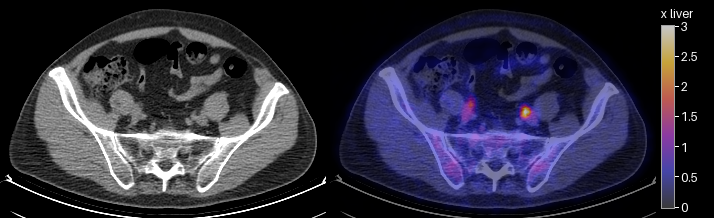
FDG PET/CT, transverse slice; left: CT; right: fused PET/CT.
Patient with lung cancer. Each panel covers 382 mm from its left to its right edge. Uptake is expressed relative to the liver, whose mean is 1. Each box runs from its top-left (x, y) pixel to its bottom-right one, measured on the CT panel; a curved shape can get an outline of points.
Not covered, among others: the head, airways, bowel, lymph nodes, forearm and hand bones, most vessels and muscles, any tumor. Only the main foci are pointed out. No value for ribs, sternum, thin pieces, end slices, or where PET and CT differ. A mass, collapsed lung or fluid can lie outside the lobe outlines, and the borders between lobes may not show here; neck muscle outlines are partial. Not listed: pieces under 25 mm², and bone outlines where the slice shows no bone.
Pelvic level.
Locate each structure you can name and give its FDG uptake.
The left iliac artery is at (198, 107) to (206, 114). Right iliac artery: (133, 104) to (138, 107). Left iliac vein: (193, 115) to (207, 125). Right iliac vein: (131, 108) to (140, 118). The left deep back muscles are at (169, 178) to (192, 195), mean uptake 0.5 times the liver's. Right deep back muscles (136, 176) to (158, 193): mean uptake 0.5 times the liver's. The left gluteus maximus is at outline (262, 161) (268, 162) (240, 183) (225, 190) (214, 190) (222, 178), mean uptake 0.3 times the liver's. Right gluteus maximus outline (51, 146) (59, 147) (99, 167) (110, 177) (114, 188) (105, 188) (61, 165) (50, 154): mean uptake 0.3 times the liver's. Left gluteus medius, outline (289, 105) (296, 115) (291, 143) (278, 152) (257, 158) (238, 169) (225, 171) (225, 166) (237, 151) (269, 129), mean uptake 0.3 times the liver's. Right gluteus medius outline (41, 94) (47, 96) (57, 113) (69, 125) (99, 149) (103, 157) (101, 163) (40, 135) (35, 124) (35, 107): mean uptake 0.4 times the liver's. The left gluteus minimus is at (271, 98) to (283, 124). The right gluteus minimus is at outline (50, 84) (54, 85) (62, 104) (83, 129) (65, 120) (58, 113) (50, 98). The left iliacus is at outline (262, 85) (269, 87) (269, 94) (256, 120) (241, 132) (224, 134) (223, 126) (235, 115) (251, 115) (258, 89), mean uptake 0.3 times the liver's. Left psoas (203, 94) to (227, 120): mean uptake 0.3 times the liver's. Right iliopsoas, (75, 88) to (133, 128), mean uptake 0.5 times the liver's. Left ilium outline (277, 83) (283, 85) (287, 92) (276, 101) (269, 122) (243, 141) (222, 166) (217, 179) (207, 189) (199, 191) (196, 185) (198, 173) (215, 152) (219, 139) (235, 137) (247, 131) (258, 119): mean uptake 0.7 times the liver's. Right ilium outline (59, 67) (63, 69) (85, 116) (100, 128) (114, 134) (118, 152) (131, 170) (133, 183) (128, 188) (121, 186) (111, 174) (103, 151) (91, 131) (65, 106) (57, 83) (49, 75): mean uptake 0.7 times the liver's. The sacrum is at (115, 130) to (218, 189), mean uptake 0.6 times the liver's.
There is also increased uptake at (192, 107) to (199, 116) (peak above 3 times the liver's mean, the top of the scale).